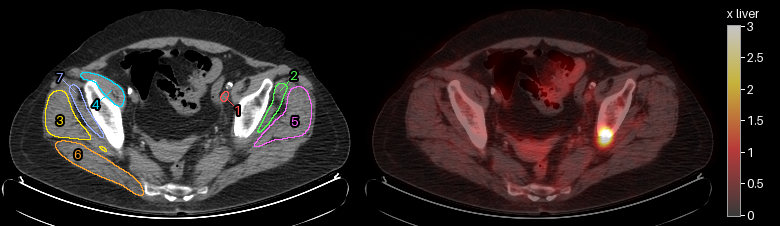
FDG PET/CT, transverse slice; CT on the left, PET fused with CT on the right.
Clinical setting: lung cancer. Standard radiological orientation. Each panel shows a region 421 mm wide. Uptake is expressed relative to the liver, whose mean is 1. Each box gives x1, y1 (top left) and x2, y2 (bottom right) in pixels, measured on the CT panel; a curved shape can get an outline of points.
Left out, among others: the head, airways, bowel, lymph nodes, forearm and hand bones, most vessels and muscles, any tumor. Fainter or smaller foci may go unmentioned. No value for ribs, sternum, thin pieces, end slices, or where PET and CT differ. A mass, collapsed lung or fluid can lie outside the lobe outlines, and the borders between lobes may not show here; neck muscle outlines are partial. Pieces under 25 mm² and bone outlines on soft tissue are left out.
The slice passes through the pelvis.
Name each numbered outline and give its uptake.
1: left external iliac vein
2: left gluteus minimus, about 0.2 x liver
3: right gluteus medius, about 0.3 x liver
4: right iliopsoas muscle, about 0.3 x liver
5: left gluteus medius, about 0.3 x liver
6: right gluteus maximus, about 0.3 x liver
7: right gluteus minimus, about 0.4 x liver
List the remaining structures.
Left external iliac artery: x1=226 y1=83 x2=232 y2=88
Right external iliac artery: x1=127 y1=88 x2=131 y2=93
Right external iliac vein: x1=130 y1=92 x2=138 y2=102
Left gluteus maximus: outline 293,139 301,142 290,159 247,175 222,189 214,188 215,182 223,173 252,152; about 0.3 x liver
Left iliopsoas muscle: outline 271,68 278,68 280,71 273,77 266,78 254,91 239,100 232,99 231,89 236,83 247,83 252,76; about 0.3 x liver
Left iliac bone: x1=234 y1=79 x2=272 y2=137; about 0.6 x liver outside the focus
Right iliac bone: x1=85 y1=80 x2=122 y2=148; about 0.6 x liver
Sacrum: x1=145 y1=184 x2=207 y2=200
Focal uptake at the edge of the left iliac bone, at x1=236 y1=128 x2=249 y2=144: peak above the display maximum of 3 x liver.